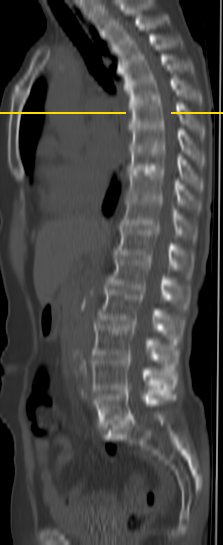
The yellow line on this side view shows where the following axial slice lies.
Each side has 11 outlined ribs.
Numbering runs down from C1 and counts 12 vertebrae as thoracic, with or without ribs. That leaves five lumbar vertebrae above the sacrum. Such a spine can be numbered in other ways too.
The line runs through the body of T7.
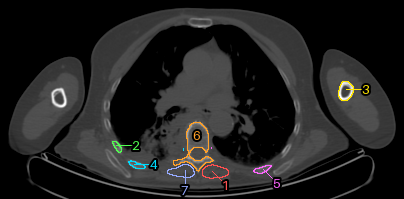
Axial CT, bone window.
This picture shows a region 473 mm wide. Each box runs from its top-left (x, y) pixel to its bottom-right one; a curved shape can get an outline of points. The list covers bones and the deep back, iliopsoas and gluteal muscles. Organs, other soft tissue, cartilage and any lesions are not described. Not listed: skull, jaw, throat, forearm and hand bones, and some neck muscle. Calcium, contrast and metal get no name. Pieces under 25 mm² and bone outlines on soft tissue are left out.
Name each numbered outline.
1: left deep back muscles
2: right 6th rib
3: left humerus
4: right 7th rib
5: left 7th rib
6: T7 vertebra
7: right deep back muscles
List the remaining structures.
Left 3rd rib: (279, 69) to (289, 86)
Left 4th rib: (294, 101) to (299, 113)
Left 5th rib: (294, 123) to (299, 134)
Left 6th rib: (281, 144) to (290, 157)
Right 3rd rib: (111, 79) to (119, 92)
Right 4th rib: (104, 101) to (108, 111)
Right 5th rib: (104, 119) to (110, 131)
Sternum: (189, 18) to (212, 27)
Right humerus: (51, 87) to (66, 108)
Left scapula: (274, 160) to (292, 174)
Right scapula: (106, 149) to (130, 176)